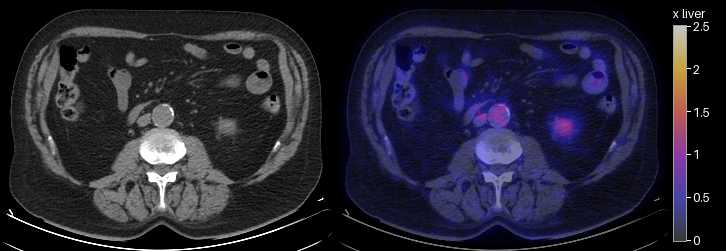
[18F]FDG PET/CT, axial slice; CT on the left, PET fused with CT on the right.
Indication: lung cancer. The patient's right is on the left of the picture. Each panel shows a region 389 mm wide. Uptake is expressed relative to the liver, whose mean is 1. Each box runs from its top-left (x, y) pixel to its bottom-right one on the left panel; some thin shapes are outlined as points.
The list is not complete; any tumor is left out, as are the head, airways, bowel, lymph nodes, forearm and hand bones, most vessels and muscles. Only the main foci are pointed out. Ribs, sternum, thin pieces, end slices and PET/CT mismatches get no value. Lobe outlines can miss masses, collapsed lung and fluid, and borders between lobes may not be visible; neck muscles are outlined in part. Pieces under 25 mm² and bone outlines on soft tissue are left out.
Abdomen.
The left kidney is at (219, 119) to (236, 134). Aorta, (152, 104) to (173, 126), mean uptake 0.8 times the liver's. The inferior vena cava is at (137, 114) to (150, 126). The left deep back muscles are at (167, 181) to (225, 219), mean uptake 0.2 times the liver's. The right deep back muscles are at (96, 184) to (157, 219), mean uptake 0.2 times the liver's. The left psoas is at (186, 137) to (208, 171), mean uptake 0.2 times the liver's. Right psoas, (114, 141) to (137, 175), mean uptake 0.2 times the liver's. The vertebra is at (140, 144) to (184, 163) and outline (149, 173) (157, 174) (160, 177) (168, 173) (174, 173) (174, 180) (167, 181) (164, 185) (163, 207) (160, 206) (160, 188) (155, 181) (149, 180). The left rib is at (275, 142) to (279, 148).